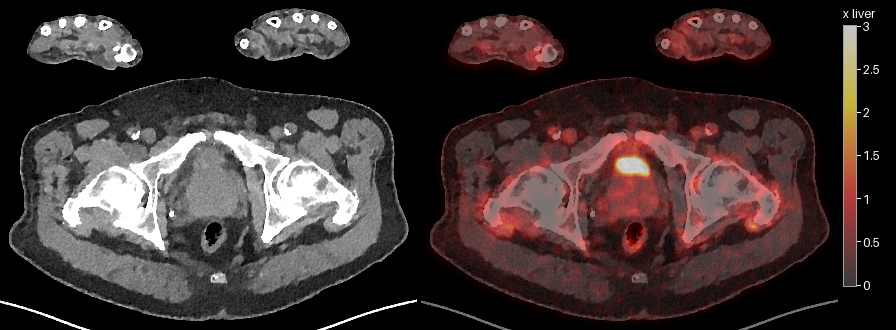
PET/CT with FDG, axial view; left: CT; right: fused PET/CT.
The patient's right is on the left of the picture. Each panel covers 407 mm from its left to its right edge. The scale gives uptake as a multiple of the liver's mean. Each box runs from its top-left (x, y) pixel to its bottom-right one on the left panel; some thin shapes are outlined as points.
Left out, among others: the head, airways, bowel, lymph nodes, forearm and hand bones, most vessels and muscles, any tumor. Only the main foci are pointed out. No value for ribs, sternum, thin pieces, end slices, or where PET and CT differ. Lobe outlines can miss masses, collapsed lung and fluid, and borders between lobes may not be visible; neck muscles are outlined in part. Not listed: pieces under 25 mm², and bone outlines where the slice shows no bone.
Pelvis.
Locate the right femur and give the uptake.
At (61, 167) to (143, 226); mean uptake 0.2 times the liver's.
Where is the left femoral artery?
At (285, 123) to (296, 134).
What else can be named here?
Right femoral artery: (128, 128) to (138, 138)
Left femoral vein: (269, 126) to (284, 139)
Coccyx or lowest sacrum: (212, 273) to (225, 282)
Right gluteus maximus: outline (46, 223) (53, 223) (68, 236) (94, 248) (173, 266) (187, 282) (187, 296) (178, 301) (159, 298) (77, 267) (46, 244) (43, 239); mean uptake 0.2 times the liver's
Left gluteus maximus: outline (371, 212) (376, 215) (378, 228) (372, 241) (356, 255) (270, 290) (252, 290) (246, 282) (251, 266) (265, 257) (335, 239); mean uptake 0.2 times the liver's
Right femoral vein: (142, 128) to (155, 142)
Left hip bone: outline (220, 130) (240, 133) (253, 144) (289, 159) (288, 164) (275, 173) (272, 189) (293, 205) (302, 207) (306, 213) (284, 227) (268, 243) (261, 239) (266, 223) (264, 173) (259, 164) (246, 166) (226, 144) (215, 140) (213, 136); mean uptake 0.4 times the liver's
Left femur: (278, 161) to (358, 224); mean uptake 0.3 times the liver's
Right hip bone: outline (200, 131) (205, 134) (205, 140) (193, 147) (176, 169) (157, 181) (156, 223) (163, 249) (158, 249) (142, 235) (114, 226) (118, 216) (130, 213) (147, 200) (149, 188) (142, 178) (135, 175) (131, 164) (159, 156) (184, 134); mean uptake 0.4 times the liver's
Left iliopsoas: (299, 132) to (335, 170); mean uptake 0.2 times the liver's
Urinary bladder: (190, 148) to (225, 198); peak over 3 x liver, where the scale ends
Right iliopsoas: (91, 139) to (133, 161); mean uptake 0.2 times the liver's
Right gluteus medius: (49, 192) to (56, 208)
Increased uptake in or close to the urinary bladder lies at (195, 157) to (227, 174); peak over 3 x liver, where the scale ends.